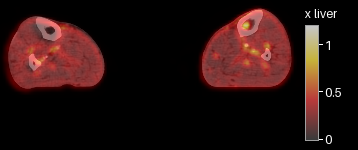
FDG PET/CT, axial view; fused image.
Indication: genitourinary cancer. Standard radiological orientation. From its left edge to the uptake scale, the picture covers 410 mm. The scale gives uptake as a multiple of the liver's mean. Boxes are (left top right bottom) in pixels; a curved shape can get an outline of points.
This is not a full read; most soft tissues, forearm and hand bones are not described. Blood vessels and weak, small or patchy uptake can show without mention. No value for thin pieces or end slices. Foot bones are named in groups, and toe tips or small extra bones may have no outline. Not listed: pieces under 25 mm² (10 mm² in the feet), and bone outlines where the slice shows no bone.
Lower legs.
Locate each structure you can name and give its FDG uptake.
Anatomy and uptake:
- Left fibula: (261 49 270 60)
- Right fibula: (29 54 40 69); mean uptake 0.4 times the liver's
- Left tibia: (237 10 262 36); mean uptake 0.2 times the liver's away from the focus
- Right tibia: (36 17 61 40); mean uptake 0.2 times the liver's
A focus of increased uptake lies in the left tibia, at (243 24 248 27); peak uptake 1.0 times the liver's mean. A blood vessel, other physiologic uptake, inflammation or a lesion can look like this.